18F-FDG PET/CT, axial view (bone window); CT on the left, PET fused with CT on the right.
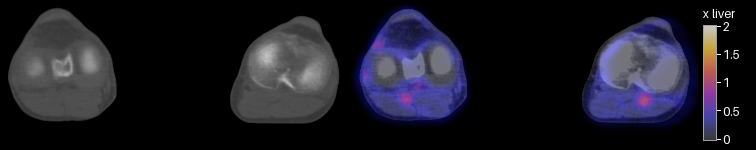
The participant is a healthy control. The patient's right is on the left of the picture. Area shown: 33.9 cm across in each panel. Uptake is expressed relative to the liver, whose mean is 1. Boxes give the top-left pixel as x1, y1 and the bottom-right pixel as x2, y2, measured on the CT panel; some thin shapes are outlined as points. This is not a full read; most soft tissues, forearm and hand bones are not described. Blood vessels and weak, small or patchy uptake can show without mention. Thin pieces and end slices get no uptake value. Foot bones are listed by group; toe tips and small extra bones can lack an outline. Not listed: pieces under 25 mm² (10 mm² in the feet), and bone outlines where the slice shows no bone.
Knee region.
Outlined structures:
- Right femur: x1=77 y1=42 x2=102 y2=77 and x1=24 y1=53 x2=46 y2=80; about 0.1 x liver
- Left tibia: x1=249 y1=33 x2=330 y2=91; about 0.1 x liver
- Right tibia: x1=50 y1=50 x2=74 y2=79; about 0.1 x liver